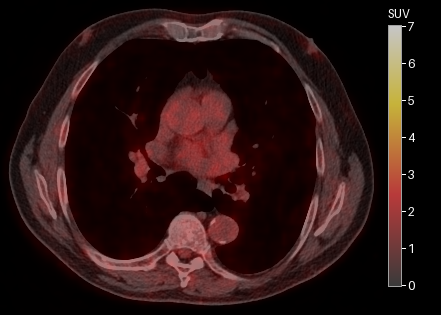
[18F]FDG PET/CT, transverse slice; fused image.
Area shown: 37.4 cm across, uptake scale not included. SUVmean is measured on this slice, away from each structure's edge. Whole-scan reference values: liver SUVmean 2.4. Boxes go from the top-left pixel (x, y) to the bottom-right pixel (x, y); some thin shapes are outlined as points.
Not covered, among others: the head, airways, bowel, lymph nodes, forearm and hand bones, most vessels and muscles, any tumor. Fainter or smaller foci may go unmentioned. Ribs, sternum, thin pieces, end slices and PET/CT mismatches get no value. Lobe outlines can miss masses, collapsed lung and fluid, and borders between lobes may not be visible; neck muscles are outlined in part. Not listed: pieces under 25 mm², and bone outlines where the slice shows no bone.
Chest.
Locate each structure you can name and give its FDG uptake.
The left lower lobe is at (213, 184) to (311, 272), SUVmean 0.4, well below the liver. Right lower lobe, (68, 172) to (212, 259), SUVmean 0.4, well below the liver. Right middle lobe (67, 60) to (160, 180): SUVmean 0.4, well below the liver. The left upper lobe is at (198, 39) to (315, 194), SUVmean 0.4, well below the liver. The right upper lobe is at (107, 39) to (204, 106) and (65, 150) to (100, 195), SUVmean 0.3, well below the liver. Left atrium: (181, 147) to (201, 166). Aorta (165, 100) to (200, 134) and (208, 215) to (238, 243): SUVmean 1.5, below the liver. The main pulmonary artery is at (201, 90) to (231, 128), SUVmean 1.4, below the liver. The pulmonary artery is at (239, 189) to (249, 199). Left deep back muscles, (190, 272) to (229, 292), SUVmean 1.0. The right deep back muscles are at (130, 266) to (177, 286), SUVmean 1.0. The left scapula is at outline (341, 184) (344, 194) (340, 209) (329, 220) (324, 229) (316, 234) (316, 230) (331, 209). The right scapula is at outline (36, 172) (46, 182) (47, 194) (55, 212) (54, 217) (40, 195). Sternum: (181, 23) to (215, 41). Vertebrae (parts of three levels), (168, 215) to (206, 252) and (168, 253) to (177, 260) and (165, 258) to (203, 276) and (192, 258) to (201, 262) and (179, 275) to (187, 285), SUVmean 1.3. Right ribs at (73, 63) to (97, 94) and (59, 118) to (69, 148) and (58, 169) to (67, 219) and outline (165, 240) (167, 252) (147, 269) (108, 268) (99, 265) (88, 251) (112, 260) (134, 260) (155, 251). The left ribs are at (305, 84) to (321, 120) and (316, 141) to (323, 174) and outline (315, 196) (317, 206) (311, 228) (300, 248) (289, 260) (298, 248) (302, 227) and outline (208, 245) (212, 259) (221, 268) (235, 275) (236, 280) (217, 273) (205, 261) (203, 251).